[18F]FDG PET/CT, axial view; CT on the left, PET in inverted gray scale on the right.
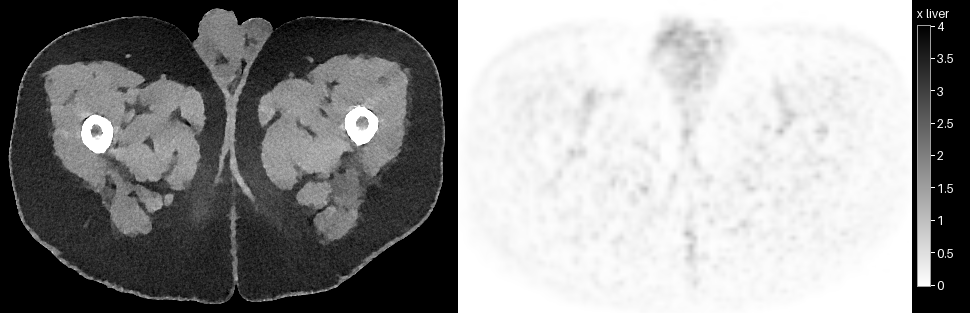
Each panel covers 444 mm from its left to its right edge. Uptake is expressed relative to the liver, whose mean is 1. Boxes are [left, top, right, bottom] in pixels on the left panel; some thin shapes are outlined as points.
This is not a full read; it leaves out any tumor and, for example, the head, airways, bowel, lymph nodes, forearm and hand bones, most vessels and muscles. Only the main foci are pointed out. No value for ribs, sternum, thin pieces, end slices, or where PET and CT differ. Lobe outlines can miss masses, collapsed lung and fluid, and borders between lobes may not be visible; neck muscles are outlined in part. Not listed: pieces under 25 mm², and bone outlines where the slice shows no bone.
Level of the upper thighs, below the pelvic bones.
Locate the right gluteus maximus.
At [128, 205, 144, 225].
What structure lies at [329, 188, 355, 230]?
Left gluteus maximus.
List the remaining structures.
Left femur: [346, 106, 378, 143]
Right femur: [80, 113, 113, 152]